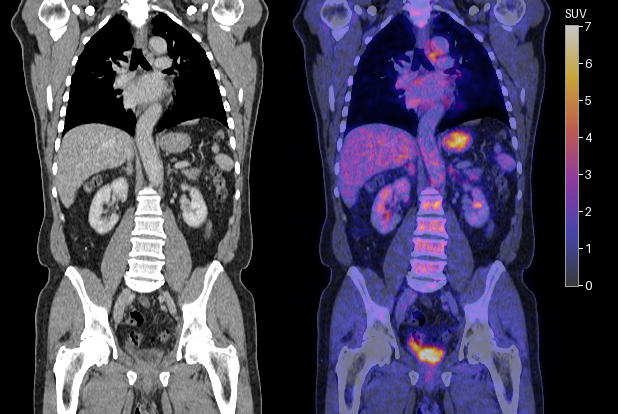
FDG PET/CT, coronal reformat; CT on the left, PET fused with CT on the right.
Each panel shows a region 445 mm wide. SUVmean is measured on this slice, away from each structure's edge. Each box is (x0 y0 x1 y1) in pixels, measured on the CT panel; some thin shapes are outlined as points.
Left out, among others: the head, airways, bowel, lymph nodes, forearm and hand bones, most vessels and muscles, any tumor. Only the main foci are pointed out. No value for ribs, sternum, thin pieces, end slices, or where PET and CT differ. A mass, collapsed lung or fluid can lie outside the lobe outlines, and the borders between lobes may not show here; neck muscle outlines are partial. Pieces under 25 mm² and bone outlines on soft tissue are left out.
The plane lies in the middle of the trunk.
The left adrenal is at (167 163 175 175). Right adrenal: (121 161 132 175). Bladder (126 347 163 362): peak above the display maximum of SUV 7. Left kidney, (181 184 206 226), mean SUV 2.2, similar to the liver. Right kidney (88 178 126 233): mean SUV 2.3, similar to the liver. Liver, (56 124 132 207), mean SUV 2.4. Lower lobe of the left lung (158 86 227 130): mean SUV 0.4, well below the liver. Lower lobe of the right lung, (62 99 135 134), mean SUV 0.4, well below the liver. The middle lobe of the right lung is at (66 84 118 115), mean SUV 0.6, well below the liver. Upper lobe of the left lung (153 13 216 95): mean SUV 0.7, well below the liver. Upper lobe of the right lung, (70 17 131 91), mean SUV 0.6, well below the liver. The pancreas is at (181 169 200 179), mean SUV 1.8, below the liver. Spleen, (215 154 232 169) and (212 144 218 151), mean SUV 2.1, similar to the liver. The stomach with its contents is at (159 133 190 153), mean SUV 4.6, above the liver. Left atrium (125 77 159 104): mean SUV 2.0, below the liver. Aorta, (136 105 161 186) and (149 37 166 53), mean SUV 1.9, below the liver. The left iliac vein is at (160 290 175 314). Right iliac vein, (113 288 129 321), mean SUV 1.4, below the liver. IVC: (126 146 132 160). Portal or splenic vein: (174 161 187 168). Pulmonary artery, (115 71 133 85) and (155 58 171 68), mean SUV 1.9, below the liver. The left gluteus medius is at (214 274 240 340), mean SUV 1.1. Right gluteus medius, (48 277 73 349), mean SUV 1.1. Left gluteus minimus (205 296 225 344): mean SUV 1.3. Right gluteus minimus, (64 292 83 344), mean SUV 1.3. Left iliopsoas muscle (163 210 204 304): mean SUV 1.0. Right iliopsoas muscle outline 130,208 133,226 129,236 130,248 126,265 110,294 107,306 100,306 90,299 78,273 78,268 86,268 97,277 102,276 101,264 111,241 111,236 123,214: mean SUV 0.9. The left iliac bone and acetabulum are at outline 213,260 218,260 222,271 218,272 209,290 206,306 204,307 204,321 211,333 210,338 195,338 191,340 187,346 182,348 182,357 176,359 184,323 183,307 188,303 194,302 203,291 205,275, mean SUV 1.1. Left ischiopubic ramus: (159 371 168 385). Left acetabulum at (186 356 190 362). Right iliac bone and acetabulum outline 68,266 72,266 79,275 89,299 97,307 104,309 108,329 115,347 115,359 111,350 102,342 98,340 83,340 81,338 81,333 85,327 84,309 76,288 69,277 64,274: mean SUV 1.1. Right ischiopubic ramus at (127 371 136 383). Sacrum, (125 277 160 291), mean SUV 1.8. Left clavicle at (187 6 195 14). Right clavicle: (86 6 92 14). Left femur (185 335 238 413): mean SUV 0.6. Right femur (54 337 108 413): mean SUV 0.6. Left humerus (211 0 242 25): mean SUV 0.9. The right humerus is at (38 0 68 29), mean SUV 0.8. The left scapula is at (219 24 229 31) and (202 4 207 10) and (239 90 241 100). Right scapula (49 26 65 40) and (47 86 51 110) and (72 6 78 12): mean SUV 1.4. Vertebrae (parts of 8 levels), (126 0 146 5) and (126 4 147 18) and (133 19 143 25) and (139 187 153 192) and (136 197 160 213) and (131 217 165 237) and (130 238 163 258) and (126 259 163 278), mean SUV 2.9 away from the foci. Right ribs at (122 4 125 8) and (98 17 107 27) and (82 37 89 44) and (72 56 77 65) and (65 77 70 85) and (64 92 68 100) and (60 107 64 115) and (58 122 63 132) and (55 139 59 149) and (53 163 56 173) and (52 187 55 196). The left ribs are at (152 6 156 8) and (169 13 181 25) and (192 34 200 40) and (207 52 211 59) and (214 69 218 78) and (219 86 224 95) and (223 101 229 111) and (227 118 232 128) and (230 137 234 149) and (235 161 239 173) and (235 191 239 198).
Increased uptake in or close to the left kidney lies at (192 204 198 205); SUV up to 4.8 here.
A focus of increased uptake lies in the spine, at (151 202 157 207); SUV up to 5.3 here. Focal uptake in the chest, near the midline, next to the aorta, at (145 52 154 61): SUV up to 5.2 here. Focal uptake in the spine, at (143 204 147 207): SUV up to 4.2 here.